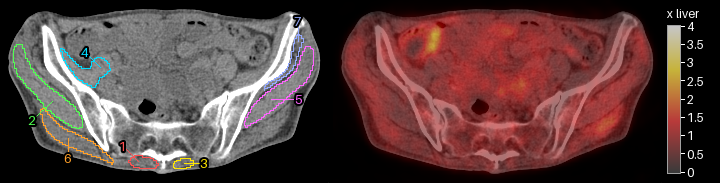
[18F]FDG PET/CT, axial slice; CT on the left, PET fused with CT on the right.
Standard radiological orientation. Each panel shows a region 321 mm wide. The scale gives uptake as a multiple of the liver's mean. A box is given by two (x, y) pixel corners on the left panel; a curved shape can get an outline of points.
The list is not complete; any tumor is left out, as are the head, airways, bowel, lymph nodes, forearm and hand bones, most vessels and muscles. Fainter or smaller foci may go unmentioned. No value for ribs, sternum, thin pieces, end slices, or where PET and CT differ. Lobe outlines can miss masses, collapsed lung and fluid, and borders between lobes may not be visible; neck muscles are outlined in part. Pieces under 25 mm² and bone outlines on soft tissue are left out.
Pelvic level.
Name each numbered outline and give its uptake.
1: right deep back muscles, mean uptake 0.8 times the liver's
2: right gluteus medius, mean uptake 0.9 times the liver's
3: left deep back muscles
4: right iliopsoas, mean uptake 0.8 times the liver's
5: left gluteus medius, mean uptake 1.0 times the liver's
6: right gluteus maximus, mean uptake 0.9 times the liver's
7: left gluteus minimus
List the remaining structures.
Right iliac artery: (111, 54)-(119, 63)
Left iliac vein: (213, 72)-(221, 87)
Right iliac vein: (102, 69)-(108, 88)
Left gluteus maximus: outline (284, 109) (287, 111) (286, 119) (272, 134) (256, 140) (246, 150) (234, 153) (242, 135); mean uptake 1.3 times the liver's
Right gluteus minimus: outline (33, 34) (39, 38) (42, 62) (61, 81) (69, 96) (48, 82) (31, 62) (28, 43); mean uptake 0.7 times the liver's
Left iliopsoas: outline (282, 26) (284, 33) (275, 59) (263, 76) (239, 87) (232, 80) (217, 76) (214, 60) (222, 54) (233, 58) (237, 72) (266, 60) (273, 51) (277, 29); mean uptake 0.7 times the liver's
Left ilium: outline (291, 15) (298, 15) (304, 23) (293, 35) (286, 67) (256, 91) (229, 151) (217, 157) (216, 152) (222, 144) (220, 117) (223, 97) (228, 92) (249, 86) (267, 73) (276, 59); mean uptake 0.8 times the liver's
Right ilium: outline (42, 26) (52, 31) (61, 59) (70, 73) (102, 100) (102, 110) (110, 121) (107, 150) (100, 147) (88, 130) (73, 92) (46, 67); mean uptake 0.9 times the liver's
Sacrum: (103, 97)-(222, 168); mean uptake 0.8 times the liver's
There is also increased uptake at (95, 29)-(106, 50) (peak uptake 2.7 times the liver's mean), outside the named organs.